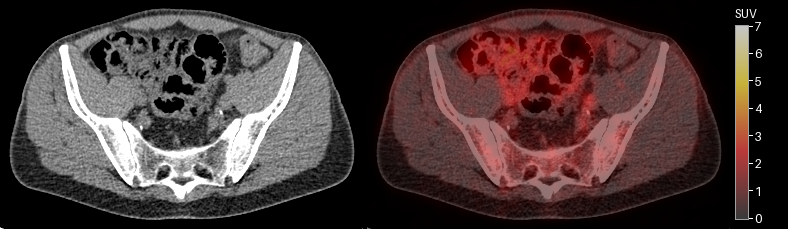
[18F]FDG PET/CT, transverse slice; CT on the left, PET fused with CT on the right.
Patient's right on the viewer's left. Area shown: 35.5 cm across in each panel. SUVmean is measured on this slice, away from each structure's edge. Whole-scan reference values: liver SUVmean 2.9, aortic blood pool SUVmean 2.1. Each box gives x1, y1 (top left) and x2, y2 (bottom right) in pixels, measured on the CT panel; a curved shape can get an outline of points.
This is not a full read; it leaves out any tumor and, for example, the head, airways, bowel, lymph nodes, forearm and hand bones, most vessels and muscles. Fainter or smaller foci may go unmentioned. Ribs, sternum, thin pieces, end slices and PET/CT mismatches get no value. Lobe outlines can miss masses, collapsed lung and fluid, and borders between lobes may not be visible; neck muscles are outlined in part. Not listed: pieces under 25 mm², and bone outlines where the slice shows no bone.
Pelvis.
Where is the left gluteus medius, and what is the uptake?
At x1=260 y1=69 x2=326 y2=159; mean SUV 0.6.
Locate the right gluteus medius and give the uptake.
At x1=27 y1=70 x2=105 y2=162; mean SUV 0.6.
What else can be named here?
Right iliac vein: x1=135 y1=90 x2=145 y2=105
Left paraspinal muscles: x1=193 y1=187 x2=211 y2=197
Right gluteus maximus: outline 40,151 55,152 99,167 131,187 134,196 115,193 79,177 52,170 41,162; mean SUV 0.6
Left gluteus maximus: outline 315,146 320,149 320,157 311,165 254,190 235,191 264,164 285,160; mean SUV 0.6
Left iliopsoas muscle: x1=226 y1=46 x2=291 y2=113; mean SUV 0.7
Left iliac bone: outline 294,43 300,44 300,51 288,100 266,127 242,176 233,180 229,157 240,121 268,106 277,96 292,62; mean SUV 1.3
Left gluteus minimus: outline 301,57 308,58 313,64 313,73 296,113 277,122 289,102; mean SUV 0.7
Sacrum: x1=124 y1=121 x2=239 y2=199; mean SUV 1.4
Left iliac vein: x1=218 y1=94 x2=231 y2=109
Right iliac bone: outline 63,44 68,47 69,63 83,102 101,117 117,118 122,123 134,161 129,183 107,156 95,130 70,105 60,53; mean SUV 1.2
Right iliopsoas muscle: x1=73 y1=57 x2=137 y2=116; mean SUV 0.8
Left iliac artery: x1=224 y1=75 x2=231 y2=82
Right gluteus minimus: outline 55,58 59,63 66,100 88,129 73,125 56,108 49,80 49,66; mean SUV 0.7
Right paraspinal muscles: x1=147 y1=184 x2=176 y2=200; mean SUV 0.7